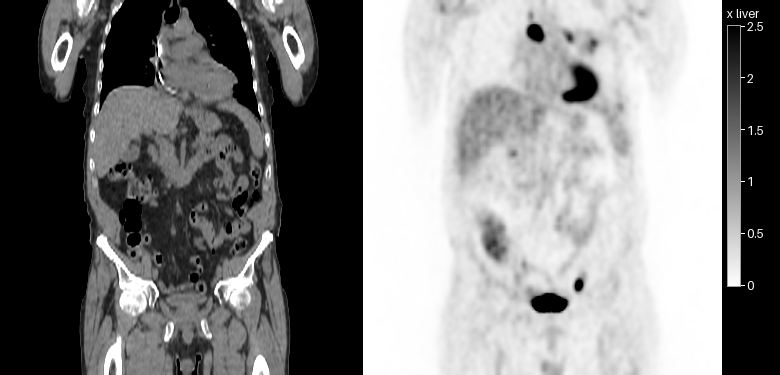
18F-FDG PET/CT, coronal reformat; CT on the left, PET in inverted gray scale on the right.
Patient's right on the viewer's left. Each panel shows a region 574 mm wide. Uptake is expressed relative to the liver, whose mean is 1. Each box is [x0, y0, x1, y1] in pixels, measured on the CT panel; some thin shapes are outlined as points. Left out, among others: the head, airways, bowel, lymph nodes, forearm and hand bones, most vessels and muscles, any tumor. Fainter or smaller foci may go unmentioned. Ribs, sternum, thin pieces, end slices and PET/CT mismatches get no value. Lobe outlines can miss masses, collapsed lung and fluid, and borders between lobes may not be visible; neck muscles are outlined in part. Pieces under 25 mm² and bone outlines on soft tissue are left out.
The plane lies in the middle of the trunk.
Urinary bladder, [167, 294, 205, 305], peak over 2.5 x liver, where the scale ends. Gallbladder [121, 147, 138, 161]: mean uptake 0.4 times the liver's. Liver, [93, 84, 184, 177], here 1.0 times the whole liver's mean. Left lower lobe [234, 75, 259, 118]: mean uptake 0.4 times the liver's. Right lower lobe: [100, 87, 111, 102] and [135, 81, 138, 83]. Right middle lobe, [102, 56, 154, 90], mean uptake 0.2 times the liver's. The left upper lobe is at [183, 0, 250, 83], mean uptake 0.3 times the liver's. Right upper lobe, [104, 0, 168, 61], mean uptake 0.2 times the liver's. Pancreas, [155, 144, 175, 177] and [196, 131, 213, 146], mean uptake 0.6 times the liver's. Spleen outline 219,103 237,103 238,106 243,106 244,109 250,112 261,131 262,155 254,155 250,146 250,134 247,128 244,127 242,119 238,118 234,111 229,111 228,108 221,108: mean uptake 0.8 times the liver's. The stomach is at [190, 109, 221, 133], mean uptake 0.7 times the liver's. Myocardium outline 211,66 220,66 221,69 227,72 232,81 231,93 226,99 219,99 218,102 201,102 200,99 195,99 193,94 197,94 198,97 214,97 215,94 219,94 222,90 222,78 219,74 215,74 214,71 209,71: over 2.5 x liver, where the scale ends. The left atrium is at [167, 59, 204, 90], mean uptake 0.8 times the liver's. The right atrium is at [158, 78, 175, 93], mean uptake 0.9 times the liver's. The left ventricle is at [193, 72, 222, 96], mean uptake 1.9 times the liver's. Aorta, [179, 19, 193, 33], mean uptake 0.7 times the liver's. Left iliac artery: [217, 266, 220, 271]. Right iliac artery at [152, 269, 156, 271]. Left external iliac vein: [215, 272, 220, 280]. Right external iliac vein at [152, 272, 156, 280]. The inferior vena cava is at [162, 94, 165, 96]. Portal and splenic vein: [156, 137, 170, 146] and [144, 128, 150, 133] and [191, 141, 196, 146]. Pulmonary artery [170, 37, 201, 58]: mean uptake 0.8 times the liver's. Left gluteus minimus at [258, 266, 263, 274]. Right gluteus minimus: [101, 253, 112, 286]. Left iliopsoas outline 258,241 257,249 244,262 241,271 235,277 223,277 223,262 226,259 237,259 238,256 244,256 and [244, 300, 259, 330]: mean uptake 0.3 times the liver's. The right iliopsoas is at [117, 253, 149, 280] and [119, 322, 126, 336], mean uptake 0.4 times the liver's. The left hip bone around the acetabulum is at outline 264,231 269,231 272,240 261,250 259,255 255,256 251,283 238,283 237,286 233,287 230,299 220,302 218,297 215,296 216,284 219,284 220,281 225,281 226,278 237,278 244,271 244,266 247,265 251,256 255,255 258,247 261,246, mean uptake 0.4 times the liver's outside the focus. Left inferior pubic (ischiopubic) ramus at [201, 319, 211, 336]. Right ilium and acetabulum outline 101,234 106,237 109,249 123,262 123,265 131,275 134,275 135,278 142,278 143,281 152,281 155,284 158,296 154,305 149,305 149,300 142,296 141,293 136,293 135,290 122,290 115,262 106,255 100,246 97,246 97,237 100,237: mean uptake 0.6 times the liver's. The right inferior pubic (ischiopubic) ramus is at [164, 322, 173, 340]. Left femur [230, 287, 249, 308] and [252, 353, 268, 374]: mean uptake 0.4 times the liver's. Right femur, [120, 287, 146, 315] and [103, 337, 121, 374], mean uptake 0.3 times the liver's. The left humerus is at [283, 25, 303, 68] and [275, 0, 281, 5], mean uptake 0.2 times the liver's. Right humerus, [51, 34, 71, 71], mean uptake 0.3 times the liver's. Left scapula at [262, 0, 275, 11]. Right scapula [76, 0, 95, 15]: mean uptake 0.7 times the liver's. Right ribs: [113, 6, 120, 15] and [106, 25, 109, 33] and [101, 44, 104, 52] and [99, 59, 102, 71] and [98, 81, 101, 93] and [95, 103, 98, 115] and [91, 128, 94, 140] and [90, 159, 93, 171]. Left ribs: [227, 0, 235, 8] and [241, 22, 246, 30] and [247, 41, 251, 49] and [250, 56, 254, 68] and [253, 81, 255, 90] and [258, 103, 262, 115] and [266, 134, 268, 146] and [266, 166, 270, 177].
There is a focus of increased uptake in the chest, near the midline, next to the pulmonary artery and the aorta (peak over 2.5 x liver, where the scale ends), at [163, 25, 181, 43]. There is a focus of increased uptake at the edge of the left hip bone (peak over 2.5 x liver, where the scale ends), at [212, 278, 219, 290]. A focus of increased uptake lies in the chest, left of the midline, next to the left upper lobe, at [203, 31, 209, 40]; peak uptake 2.2 times the liver's mean. Focal uptake in the left lung field, in or next to the left upper lobe, at [227, 41, 233, 49]: peak uptake 1.9 times the liver's mean.